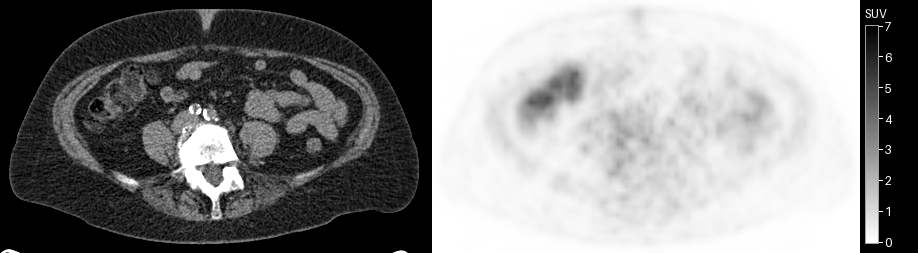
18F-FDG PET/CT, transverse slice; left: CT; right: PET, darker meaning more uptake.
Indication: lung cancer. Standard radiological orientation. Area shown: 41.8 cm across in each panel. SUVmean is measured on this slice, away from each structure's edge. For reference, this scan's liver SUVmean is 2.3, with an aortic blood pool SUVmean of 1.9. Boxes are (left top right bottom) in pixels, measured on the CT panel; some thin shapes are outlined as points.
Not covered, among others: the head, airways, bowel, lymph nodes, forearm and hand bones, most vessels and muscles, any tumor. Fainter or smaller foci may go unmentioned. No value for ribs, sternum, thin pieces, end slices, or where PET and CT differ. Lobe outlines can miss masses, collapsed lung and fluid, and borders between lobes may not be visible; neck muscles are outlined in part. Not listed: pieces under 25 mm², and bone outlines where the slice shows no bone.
Lower abdomen, at the iliac crests.
[{"structure": "left common iliac artery", "location": "(203 106 218 121)"}, {"structure": "right common iliac artery", "location": "(189 103 201 115)"}, {"structure": "left paraspinal muscles", "location": "(223 185 281 216)", "uptake": "mean SUV 0.8"}, {"structure": "right paraspinal muscles", "location": "(145 185 208 219)", "uptake": "mean SUV 0.8"}, {"structure": "left psoas muscle", "location": "(240 122 274 158)", "uptake": "mean SUV 1.0"}, {"structure": "right psoas muscle", "location": "(145 123 173 162)", "uptake": "mean SUV 1.1"}, {"structure": "right iliac bone", "location": "(114 172 138 185)"}, {"structure": "vertebra", "location": "(172 125 241 218)", "uptake": "mean SUV 1.6"}]
Further areas of uptake in the abdomen or pelvis: (97 94 120 106), (137 73 144 88) and (120 82 128 87); highest among them: SUV up to 4.9 here.